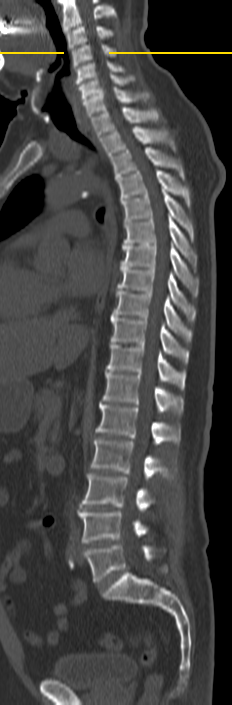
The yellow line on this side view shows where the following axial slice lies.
Level: C4.
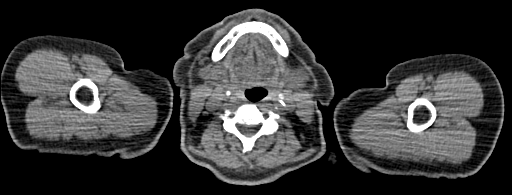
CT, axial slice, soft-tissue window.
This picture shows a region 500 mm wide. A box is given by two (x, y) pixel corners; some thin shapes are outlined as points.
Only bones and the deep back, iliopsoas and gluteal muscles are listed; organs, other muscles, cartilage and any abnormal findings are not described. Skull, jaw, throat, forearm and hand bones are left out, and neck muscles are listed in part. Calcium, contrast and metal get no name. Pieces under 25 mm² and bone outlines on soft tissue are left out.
C4: (221, 105)-(279, 153). The left humerus is at (408, 98)-(435, 132). Right humerus: (70, 78)-(99, 112).